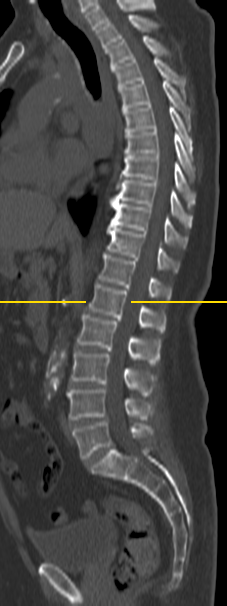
The yellow line on this side view shows where the following axial slice lies.
The slice is at L1.
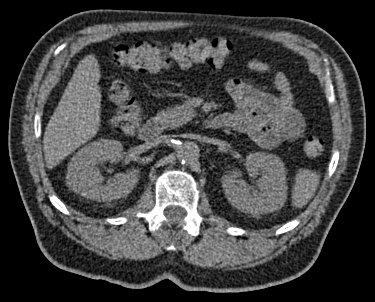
CT, axial slice, soft-tissue window.
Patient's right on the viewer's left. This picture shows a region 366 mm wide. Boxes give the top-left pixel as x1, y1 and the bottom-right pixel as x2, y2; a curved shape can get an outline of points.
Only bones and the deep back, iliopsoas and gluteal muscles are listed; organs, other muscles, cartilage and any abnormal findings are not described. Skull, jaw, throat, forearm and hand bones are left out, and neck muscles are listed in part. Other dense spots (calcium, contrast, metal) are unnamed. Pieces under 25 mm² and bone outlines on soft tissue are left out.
[{"structure": "part of T12", "location": "x1=185 y1=225 x2=190 y2=231"}, {"structure": "L1 vertebra", "location": "x1=137 y1=171 x2=202 y2=234"}, {"structure": "left 10th rib", "location": "x1=330 y1=151 x2=338 y2=174"}, {"structure": "left 11th rib", "location": "x1=277 y1=220 x2=298 y2=233"}, {"structure": "left 12th rib", "location": "x1=228 y1=228 x2=244 y2=234"}, {"structure": "right 10th rib", "location": "x1=34 y1=112 x2=39 y2=136"}, {"structure": "right 11th rib", "location": "x1=49 y1=195 x2=67 y2=213"}, {"structure": "right 12th rib", "location": "x1=106 y1=218 x2=125 y2=224"}, {"structure": "left deep back muscles", "location": "x1=183 y1=228 x2=264 y2=265"}, {"structure": "right deep back muscles", "location": "x1=85 y1=225 x2=165 y2=258"}, {"structure": "right psoas", "location": "x1=140 y1=185 x2=150 y2=207"}]